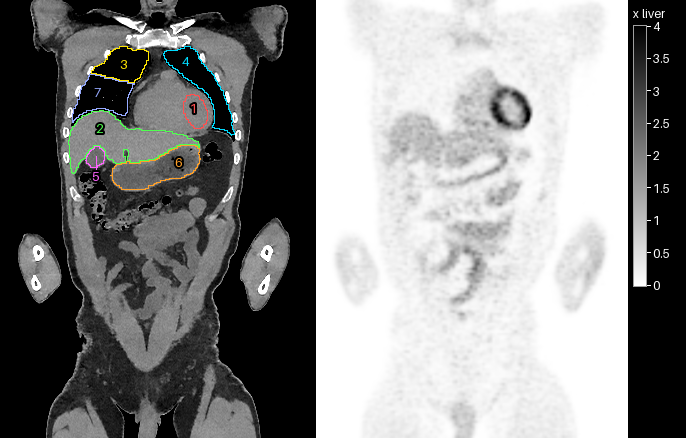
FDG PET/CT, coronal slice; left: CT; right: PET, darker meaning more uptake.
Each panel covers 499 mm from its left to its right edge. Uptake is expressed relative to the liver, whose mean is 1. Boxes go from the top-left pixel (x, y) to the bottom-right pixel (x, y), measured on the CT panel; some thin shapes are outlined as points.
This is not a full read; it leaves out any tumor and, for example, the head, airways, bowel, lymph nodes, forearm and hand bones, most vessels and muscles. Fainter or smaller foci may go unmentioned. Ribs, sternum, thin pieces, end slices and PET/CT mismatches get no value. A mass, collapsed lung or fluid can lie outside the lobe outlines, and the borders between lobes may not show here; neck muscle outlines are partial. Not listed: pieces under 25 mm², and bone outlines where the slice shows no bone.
The plane lies in the front part of the trunk.
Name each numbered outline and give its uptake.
1: left ventricle, mean uptake 1.2 times the liver's
2: liver, here 1.0 times the whole liver's mean
3: right upper lobe, mean uptake 0.2 times the liver's
4: left upper lobe, mean uptake 0.2 times the liver's
5: gallbladder, mean uptake 0.7 times the liver's
6: stomach, mean uptake 0.7 times the liver's
7: right middle lobe, mean uptake 0.2 times the liver's
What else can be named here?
Myocardium: outline (185, 88) (201, 90) (211, 105) (213, 114) (211, 123) (208, 128) (201, 132) (191, 132) (183, 125) (175, 113) (173, 105) (175, 96); mean uptake 3.0 times the liver's
Right ventricle: (135, 74) to (189, 133); mean uptake 0.9 times the liver's
Pulmonary artery: (165, 71) to (170, 73)
Left clavicle: (171, 19) to (193, 33)
Right clavicle: (117, 18) to (144, 32)
Sternum: (137, 30) to (176, 48)
Right ribs: (126, 34) to (130, 42) and (105, 50) to (109, 58) and (88, 66) to (93, 74) and (76, 86) to (81, 95) and (68, 108) to (72, 117) and (63, 128) to (68, 137) and (63, 153) to (68, 163) and (71, 188) to (79, 199)
Left ribs: (178, 34) to (190, 45) and (199, 54) to (203, 62) and (214, 73) to (218, 80) and (224, 91) to (229, 102) and (232, 113) to (236, 122) and (235, 130) to (239, 139) and (235, 154) to (238, 164) and (221, 188) to (231, 202)
There is also increased uptake at (157, 262) to (162, 269) (peak uptake 2.3 times the liver's mean), outside the named organs.